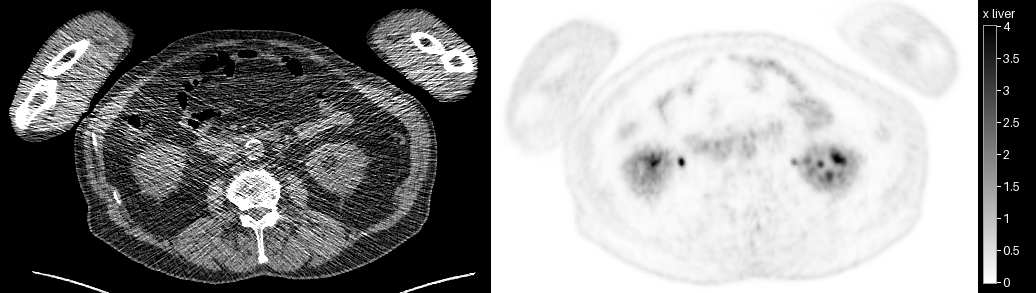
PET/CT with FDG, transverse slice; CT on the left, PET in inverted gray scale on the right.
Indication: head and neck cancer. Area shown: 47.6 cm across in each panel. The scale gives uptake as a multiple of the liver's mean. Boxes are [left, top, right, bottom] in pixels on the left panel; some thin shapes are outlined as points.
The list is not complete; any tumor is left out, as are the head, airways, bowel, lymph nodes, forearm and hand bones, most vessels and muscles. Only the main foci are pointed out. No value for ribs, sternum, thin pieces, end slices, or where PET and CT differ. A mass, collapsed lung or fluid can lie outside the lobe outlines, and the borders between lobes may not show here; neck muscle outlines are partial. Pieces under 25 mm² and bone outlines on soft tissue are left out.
Abdominal level.
[{"structure": "left kidney", "location": "[305, 144, 367, 192]", "uptake": "mean uptake 1.6 times the liver's"}, {"structure": "right kidney", "location": "[133, 144, 184, 200]", "uptake": "mean uptake 1.5 times the liver's"}, {"structure": "aorta", "location": "[242, 141, 262, 160]", "uptake": "mean uptake 0.9 times the liver's"}, {"structure": "inferior vena cava", "location": "[217, 151, 236, 161]"}, {"structure": "left deep back muscles", "location": "[267, 222, 340, 267]", "uptake": "mean uptake 0.3 times the liver's"}, {"structure": "right deep back muscles", "location": "[178, 229, 256, 268]", "uptake": "mean uptake 0.3 times the liver's"}, {"structure": "left psoas", "location": "[286, 175, 305, 207]", "uptake": "mean uptake 0.2 times the liver's"}, {"structure": "right psoas", "location": "[207, 183, 223, 213]", "uptake": "mean uptake 0.3 times the liver's"}, {"structure": "vertebra", "location": "[227, 171, 280, 262]", "uptake": "mean uptake 0.2 times the liver's"}, {"structure": "right rib", "location": "[114, 192, 120, 203]"}]
Increased uptake in or close to the left kidney lies at [326, 161, 332, 167], [334, 171, 342, 181] and [339, 150, 355, 165]; brightest of these: peak above 4 times the liver's mean, the top of the scale. On PET there is increased uptake at [150, 153, 169, 172] and [187, 158, 193, 165], in or next to the right kidney (highest among them: peak above 4 times the liver's mean, the top of the scale).